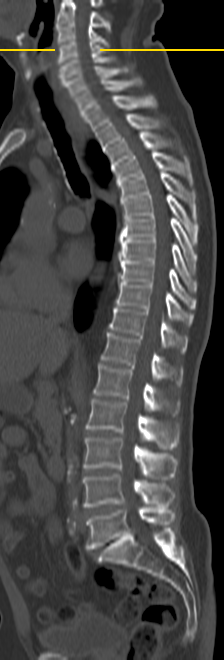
Sagittal CT along the spine; the yellow line, broken over the vertebra, marks the level of the next picture.
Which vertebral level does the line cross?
Level: C4.
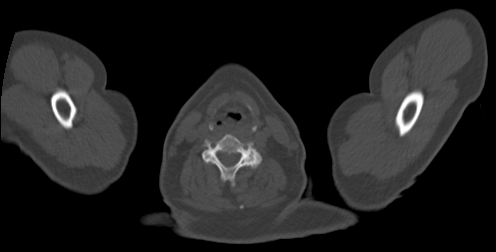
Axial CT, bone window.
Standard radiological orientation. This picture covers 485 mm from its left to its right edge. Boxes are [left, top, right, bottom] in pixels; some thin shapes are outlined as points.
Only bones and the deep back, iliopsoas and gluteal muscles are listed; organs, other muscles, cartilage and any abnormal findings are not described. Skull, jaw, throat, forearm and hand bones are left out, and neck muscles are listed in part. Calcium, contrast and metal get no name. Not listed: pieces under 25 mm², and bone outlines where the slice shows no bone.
Anatomy:
- C4 vertebra: [201, 134, 260, 185]
- Left humerus: [395, 88, 423, 137]
- Right humerus: [51, 88, 76, 129]